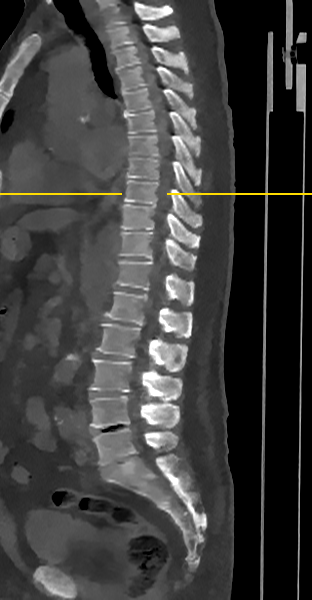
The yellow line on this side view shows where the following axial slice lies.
The line runs through the body of T9.
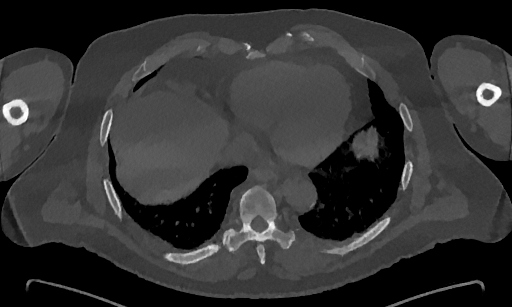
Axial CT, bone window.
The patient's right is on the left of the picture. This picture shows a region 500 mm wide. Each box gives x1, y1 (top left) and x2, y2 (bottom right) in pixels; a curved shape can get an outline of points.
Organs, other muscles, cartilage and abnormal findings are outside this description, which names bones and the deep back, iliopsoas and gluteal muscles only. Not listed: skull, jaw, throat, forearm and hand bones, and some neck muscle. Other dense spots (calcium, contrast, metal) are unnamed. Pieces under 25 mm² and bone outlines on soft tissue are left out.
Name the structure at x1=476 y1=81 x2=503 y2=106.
Left humerus.
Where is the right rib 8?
At x1=103 y1=179 x2=120 y2=218.
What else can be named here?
Right humerus: x1=1 y1=98 x2=28 y2=124
Right paraspinal muscles: x1=204 y1=245 x2=254 y2=275
Left rib 7: x1=398 y1=103 x2=411 y2=130
Right rib 6: x1=132 y1=60 x2=151 y2=79
Left paraspinal muscles: x1=268 y1=245 x2=316 y2=272
Right rib 7: x1=100 y1=108 x2=113 y2=145
Left rib 9: outline 386,217 390,217 390,221 384,229 364,244 342,255 320,249 340,247 359,239
Right rib 9: outline 230,228 233,230 228,234 225,244 200,260 181,264 163,256 166,253 182,254 203,248 219,241
Sternum: x1=247 y1=50 x2=263 y2=58
Part of T8: x1=257 y1=245 x2=263 y2=262
Left rib 6: x1=356 y1=56 x2=374 y2=76
Left rib 8: x1=401 y1=160 x2=411 y2=188
T9: x1=228 y1=186 x2=291 y2=250